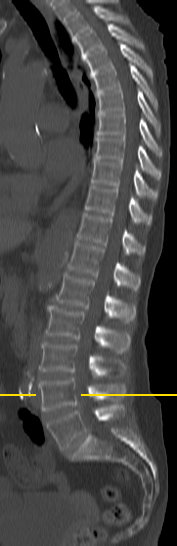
Sagittal CT along the spine; the yellow line, broken over the vertebra, marks the level of the next picture.
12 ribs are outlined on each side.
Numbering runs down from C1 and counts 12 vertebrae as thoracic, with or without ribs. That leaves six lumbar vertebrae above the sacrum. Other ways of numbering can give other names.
Level: L5.
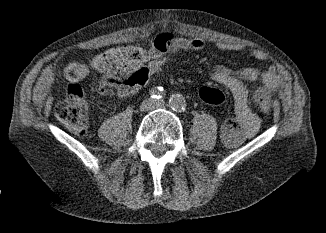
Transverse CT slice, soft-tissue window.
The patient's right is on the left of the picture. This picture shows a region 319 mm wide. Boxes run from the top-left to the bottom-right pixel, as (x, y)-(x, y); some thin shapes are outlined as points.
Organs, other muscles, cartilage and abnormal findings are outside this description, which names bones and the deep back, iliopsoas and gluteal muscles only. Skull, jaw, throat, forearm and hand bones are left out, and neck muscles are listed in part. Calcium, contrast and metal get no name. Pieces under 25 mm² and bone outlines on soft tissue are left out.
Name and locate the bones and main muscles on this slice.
[{"structure": "L5 vertebra", "location": "(129, 110)-(186, 194)"}, {"structure": "left ilium", "location": "outline (273, 125) (277, 125) (277, 129) (268, 141) (239, 158) (223, 174) (216, 172) (219, 162)"}, {"structure": "right ilium", "location": "outline (49, 124) (80, 142) (97, 159) (97, 171) (90, 169) (74, 151) (59, 141)"}, {"structure": "left deep back muscles", "location": "(164, 164)-(215, 209)"}, {"structure": "right deep back muscles", "location": "(98, 161)-(151, 206)"}, {"structure": "left psoas", "location": "(190, 115)-(215, 149)"}, {"structure": "right psoas", "location": "(99, 110)-(132, 146)"}]